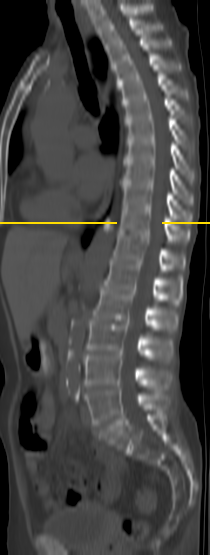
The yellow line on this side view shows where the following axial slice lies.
The line crosses the T11 vertebral body.
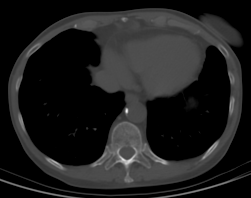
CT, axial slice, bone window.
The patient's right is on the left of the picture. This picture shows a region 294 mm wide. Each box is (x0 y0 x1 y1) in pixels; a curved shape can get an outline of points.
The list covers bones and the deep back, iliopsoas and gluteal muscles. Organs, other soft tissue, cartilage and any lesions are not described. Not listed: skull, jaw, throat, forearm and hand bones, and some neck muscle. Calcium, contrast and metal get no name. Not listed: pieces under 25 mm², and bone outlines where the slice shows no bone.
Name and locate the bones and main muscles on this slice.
Part of T10 at (125 173 132 182). T11 vertebra: (105 122 150 169). The left deep back muscles are at (132 165 178 181). Right deep back muscles: (85 167 123 181). Right ribs at (26 45 38 57) and (16 76 21 91) and (18 114 25 132) and (91 147 110 166) and (46 158 65 170). The left ribs are at (218 45 228 58) and (228 72 233 85) and (229 98 234 115) and (202 141 218 159) and (143 144 167 164).